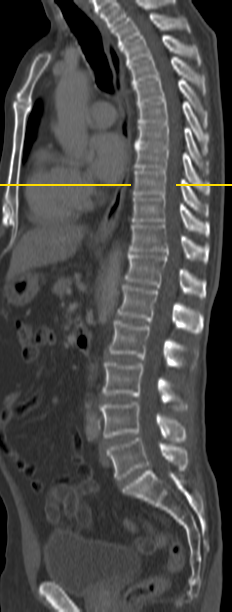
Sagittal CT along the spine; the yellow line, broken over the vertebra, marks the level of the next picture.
Level: T9.
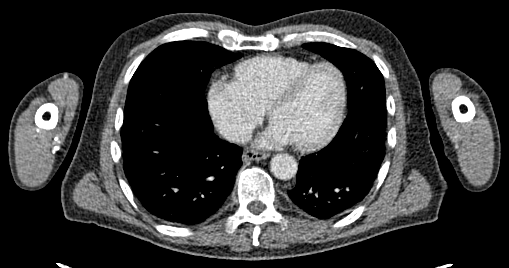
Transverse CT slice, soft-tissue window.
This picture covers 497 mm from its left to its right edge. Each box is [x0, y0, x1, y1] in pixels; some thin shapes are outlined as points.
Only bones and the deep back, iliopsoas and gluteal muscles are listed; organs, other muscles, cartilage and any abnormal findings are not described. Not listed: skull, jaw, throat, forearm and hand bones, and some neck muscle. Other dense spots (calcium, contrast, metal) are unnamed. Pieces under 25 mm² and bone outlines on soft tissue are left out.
Part of T8 at [254, 225, 259, 244]. T9 at [225, 168, 287, 232]. Left rib 4: [338, 38, 355, 47]. The left rib 5 is at [374, 56, 387, 77]. Left rib 6 at [387, 96, 393, 114]. The left rib 7 is at [388, 128, 395, 146]. Left rib 8: [376, 162, 387, 189]. The left rib 9 is at [333, 207, 363, 226]. Right rib 4: [163, 33, 173, 41]. The right rib 5 is at [125, 56, 142, 83]. Right rib 6 at [116, 108, 122, 129]. Right rib 7: [111, 142, 119, 161]. Right rib 8: [120, 181, 136, 207]. Right rib 9 at [157, 225, 192, 235]. Sternum: [236, 39, 267, 49]. The left humerus is at [452, 96, 474, 122]. Right humerus: [35, 103, 57, 129]. Left paraspinal muscles at [262, 225, 313, 246]. The right paraspinal muscles are at [207, 227, 250, 247].